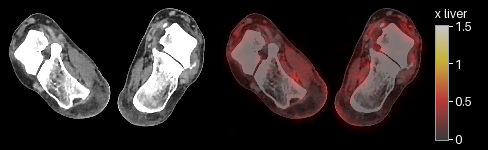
18F-FDG PET/CT, axial view; CT on the left, PET fused with CT on the right.
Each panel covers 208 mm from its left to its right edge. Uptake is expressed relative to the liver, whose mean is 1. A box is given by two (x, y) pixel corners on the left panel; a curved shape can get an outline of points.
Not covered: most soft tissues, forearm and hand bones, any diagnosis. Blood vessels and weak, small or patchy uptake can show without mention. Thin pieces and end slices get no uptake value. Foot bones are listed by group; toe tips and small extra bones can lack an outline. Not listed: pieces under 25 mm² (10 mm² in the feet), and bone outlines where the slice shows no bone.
Ankle or foot level.
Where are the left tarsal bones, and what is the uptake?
At (133, 23)-(197, 111); about 0.1 x liver.
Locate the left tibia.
At (162, 23)-(168, 28).
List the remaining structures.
Right tarsal bones: (15, 29)-(89, 107); about 0.1 x liver